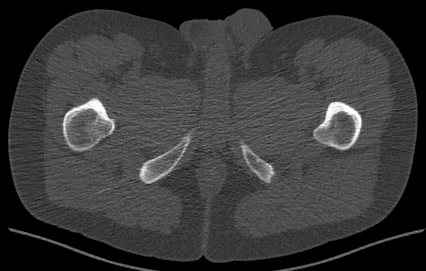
Axial CT, bone window.
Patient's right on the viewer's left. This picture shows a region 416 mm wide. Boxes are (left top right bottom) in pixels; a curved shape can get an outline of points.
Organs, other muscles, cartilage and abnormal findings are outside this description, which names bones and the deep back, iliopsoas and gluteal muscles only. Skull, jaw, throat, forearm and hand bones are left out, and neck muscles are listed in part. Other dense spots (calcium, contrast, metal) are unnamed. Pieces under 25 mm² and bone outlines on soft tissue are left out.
The slice passes through the pelvis.
| Structure | Location |
|---|---|
| left ischiopubic ramus and ischium | (239 141 274 181) |
| right ischiopubic ramus and ischium | outline 190,132 191,140 168,174 151,183 139,178 139,169 145,161 168,152 |
| left femur | (313 100 362 150) |
| right femur | (62 97 114 151) |
| left gluteus maximus | (238 158 374 235) |
| right gluteus maximus | (47 152 178 229) |